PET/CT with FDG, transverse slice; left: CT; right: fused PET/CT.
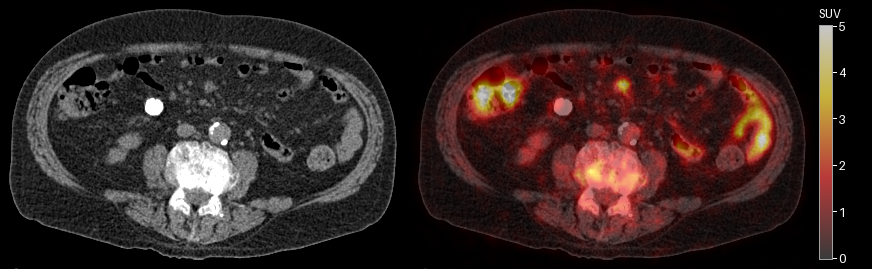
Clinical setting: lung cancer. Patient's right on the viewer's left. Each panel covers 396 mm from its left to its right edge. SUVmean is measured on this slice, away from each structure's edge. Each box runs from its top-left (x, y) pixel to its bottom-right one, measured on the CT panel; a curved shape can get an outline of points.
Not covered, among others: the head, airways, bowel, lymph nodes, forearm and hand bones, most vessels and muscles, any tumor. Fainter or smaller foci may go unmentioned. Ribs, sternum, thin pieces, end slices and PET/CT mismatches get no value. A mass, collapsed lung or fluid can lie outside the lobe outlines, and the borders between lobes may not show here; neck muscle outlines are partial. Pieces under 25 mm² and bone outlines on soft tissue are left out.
Abdomen.
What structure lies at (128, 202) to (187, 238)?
Right paraspinal muscles, mean SUV 0.6.
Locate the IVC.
At (177, 123) to (195, 136).
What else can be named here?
Right psoas muscle: (143, 145) to (166, 184); mean SUV 1.1
Aorta: (208, 122) to (230, 142); mean SUV 1.3
Left paraspinal muscles: (200, 208) to (259, 241); mean SUV 0.8
Left psoas muscle: (233, 151) to (255, 196); mean SUV 0.9
Right kidney: (106, 133) to (139, 162)
Vertebrae (parts of two levels): (171, 142) to (233, 217) and (169, 188) to (182, 206) and (174, 201) to (188, 214) and (198, 204) to (216, 215)
There is also increased uptake at (92, 82) to (106, 103), (67, 86) to (82, 107) and (349, 133) to (357, 148) (brightest of these: peak above the display maximum of SUV 5), outside the named organs.